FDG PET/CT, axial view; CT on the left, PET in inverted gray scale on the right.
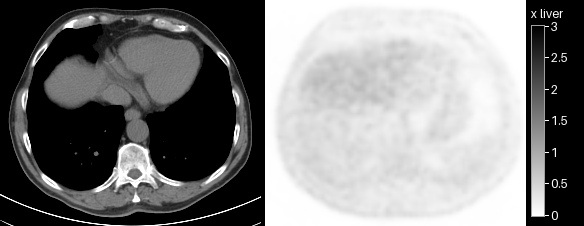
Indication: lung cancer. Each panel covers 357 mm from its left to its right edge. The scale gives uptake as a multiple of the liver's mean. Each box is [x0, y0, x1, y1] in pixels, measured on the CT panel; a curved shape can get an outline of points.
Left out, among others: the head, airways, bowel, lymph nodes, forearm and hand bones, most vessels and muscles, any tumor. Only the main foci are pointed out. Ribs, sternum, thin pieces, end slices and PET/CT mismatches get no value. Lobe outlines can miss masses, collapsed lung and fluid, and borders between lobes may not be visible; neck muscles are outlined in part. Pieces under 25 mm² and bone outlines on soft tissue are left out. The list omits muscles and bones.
Level of the lung bases and upper abdomen.
The liver is at [44, 60, 101, 106]. The left lower lobe is at [146, 88, 234, 179], mean uptake 0.3 times the liver's. Right lower lobe [27, 86, 123, 189]: mean uptake 0.4 times the liver's. Right middle lobe outline 93,26 98,26 96,37 90,43 95,56 90,56 83,48 66,46 60,59 52,65 40,84 35,90 29,91 34,68 57,35 65,29 77,30: mean uptake 0.2 times the liver's. Left upper lobe [192, 46, 232, 96]: mean uptake 0.1 times the liver's. The myocardium is at [143, 41, 200, 105], mean uptake 0.4 times the liver's. Right atrium: [112, 75, 124, 84]. Left ventricle [160, 47, 194, 89]: mean uptake 0.3 times the liver's. The right ventricle is at [114, 35, 177, 75], mean uptake 0.5 times the liver's. Aorta, [127, 119, 149, 141], mean uptake 0.3 times the liver's. Inferior vena cava [101, 85, 130, 105]: mean uptake 0.6 times the liver's.